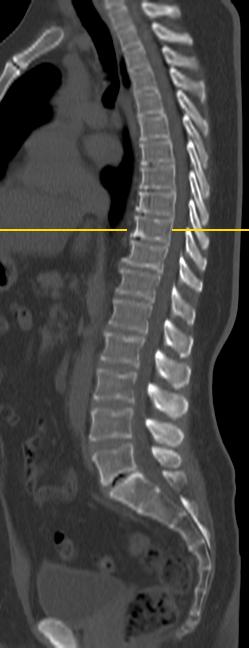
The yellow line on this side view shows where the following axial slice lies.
Level: T10.
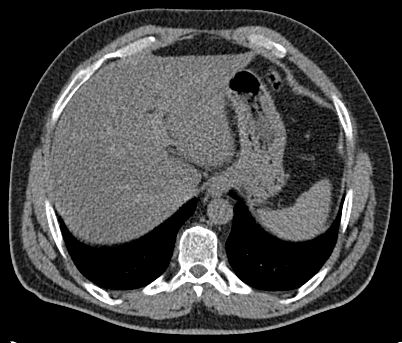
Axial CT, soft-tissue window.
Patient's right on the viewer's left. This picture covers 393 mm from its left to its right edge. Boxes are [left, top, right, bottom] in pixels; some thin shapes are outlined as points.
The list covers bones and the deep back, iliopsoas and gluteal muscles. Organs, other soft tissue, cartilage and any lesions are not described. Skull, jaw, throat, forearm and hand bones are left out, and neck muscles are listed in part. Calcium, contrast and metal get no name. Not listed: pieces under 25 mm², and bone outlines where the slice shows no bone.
Anatomy:
Part of T9: [193, 285, 202, 295]
T10 vertebra: [167, 227, 229, 294]
Left 7th rib: [333, 96, 351, 138]
Left 8th rib: [341, 190, 351, 232]
Left 9th rib: outline 324,270 325,274 311,291 288,303 280,301 294,298 304,284
Left 10th rib: outline 221,263 248,287 248,292 234,291 227,276 219,269
Right 7th rib: outline 81,71 86,71 88,78 75,88 60,114 52,120 56,104
Right 8th rib: outline 47,204 54,213 58,231 62,236 60,246 65,257 59,251 50,229
Right 9th rib: [86, 284, 122, 304]
Right 10th rib: [143, 278, 166, 294]
Left deep back muscles: [203, 285, 263, 314]
Right deep back muscles: [138, 285, 192, 312]